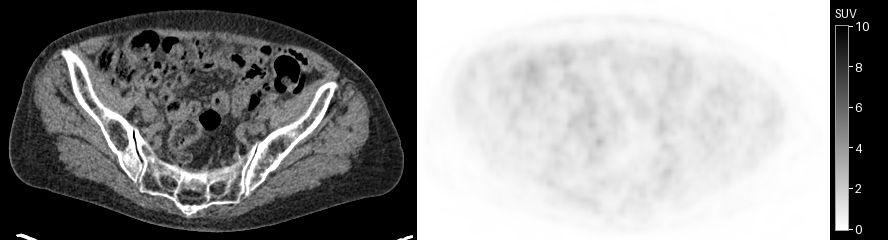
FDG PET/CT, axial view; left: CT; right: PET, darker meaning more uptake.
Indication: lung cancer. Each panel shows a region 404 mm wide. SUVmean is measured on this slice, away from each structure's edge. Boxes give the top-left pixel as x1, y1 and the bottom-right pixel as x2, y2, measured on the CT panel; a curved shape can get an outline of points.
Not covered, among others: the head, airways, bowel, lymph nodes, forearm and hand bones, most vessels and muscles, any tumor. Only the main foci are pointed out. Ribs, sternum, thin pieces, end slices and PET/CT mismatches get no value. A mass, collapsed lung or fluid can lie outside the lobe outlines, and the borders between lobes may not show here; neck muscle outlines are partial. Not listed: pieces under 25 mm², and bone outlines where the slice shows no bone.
The slice passes through the pelvis.
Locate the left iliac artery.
At x1=258 y1=107 x2=266 y2=118.
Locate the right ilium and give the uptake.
Outline 63,50 69,50 82,61 97,97 133,128 134,147 142,164 136,177 132,178 124,171 100,125 75,94; SUVmean about 1.0.
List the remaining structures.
Right deep back muscles: x1=154 y1=198 x2=176 y2=209
Left ilium: outline 328,82 334,82 336,87 322,117 280,159 276,168 267,172 265,178 246,194 247,170 258,144 278,128 299,118 314,100 318,88; SUVmean about 1.1
Left iliac vein: x1=247 y1=118 x2=263 y2=134
Right iliac vein: x1=141 y1=105 x2=156 y2=120
Left gluteus minimus: outline 340,88 348,90 351,97 339,114 314,137 301,141 323,117 332,95; SUVmean about 0.7
Left gluteus maximus: outline 317,156 345,158 347,169 266,203 251,208 244,206 247,199 275,176; SUVmean about 0.6
Left iliopsoas: outline 328,73 330,81 320,85 307,109 290,123 274,126 264,114 263,102 267,96 276,95 285,101 304,85; SUVmean about 1.1
Right iliopsoas: x1=87 y1=65 x2=143 y2=112; SUVmean about 1.5
Sacrum: outline 137,133 151,148 155,158 189,173 231,167 254,147 243,173 243,192 237,203 212,203 187,215 171,198 141,191 143,158 138,151; SUVmean about 0.9
Right iliac artery: x1=141 y1=99 x2=151 y2=104
Right gluteus medius: outline 41,75 51,78 54,94 84,124 93,128 105,141 108,152 101,151 79,135 52,131 47,127 35,97 35,84; SUVmean about 0.8
Right gluteus minimus: outline 57,62 62,62 65,67 69,86 93,118 94,124 81,117 58,89 54,77; SUVmean about 0.8
Left gluteus medius: outline 355,98 365,105 367,126 362,141 354,149 306,155 286,163 295,150 325,132; SUVmean about 0.9
Right gluteus maximus: outline 63,136 88,145 125,173 136,184 137,191 145,196 146,203 137,203 108,184 67,168 55,147 57,139; SUVmean about 0.7